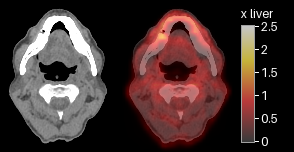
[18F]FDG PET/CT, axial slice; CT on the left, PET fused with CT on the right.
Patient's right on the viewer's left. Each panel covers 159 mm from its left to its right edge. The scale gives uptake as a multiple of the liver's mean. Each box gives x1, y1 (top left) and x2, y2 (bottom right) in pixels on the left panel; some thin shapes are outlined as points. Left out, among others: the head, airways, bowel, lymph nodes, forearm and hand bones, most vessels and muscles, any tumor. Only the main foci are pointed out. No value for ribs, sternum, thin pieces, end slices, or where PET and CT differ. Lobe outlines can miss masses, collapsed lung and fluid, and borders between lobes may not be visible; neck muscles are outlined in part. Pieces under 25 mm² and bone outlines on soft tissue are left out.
Level of the upper cervical spine.
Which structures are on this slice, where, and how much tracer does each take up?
Cervical vertebra: x1=41 y1=85 x2=77 y2=101 and x1=59 y1=112 x2=62 y2=117; mean uptake 0.6 times the liver's